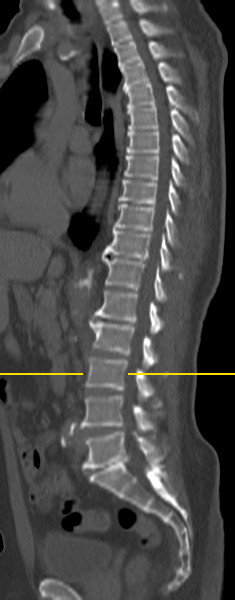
Sagittal CT along the spine; the yellow line, broken over the vertebra, marks the level of the next picture.
The line crosses the L3 vertebral body.
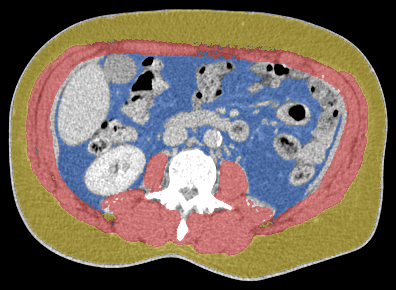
CT, axial slice, soft-tissue window, with three tissues tinted.
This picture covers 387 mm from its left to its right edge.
Tissue areas on this L3 slice:
Red: skeletal muscle, 196 cm²
Yellow: subcutaneous fat, 250 cm²
Blue: visceral fat, 140 cm²